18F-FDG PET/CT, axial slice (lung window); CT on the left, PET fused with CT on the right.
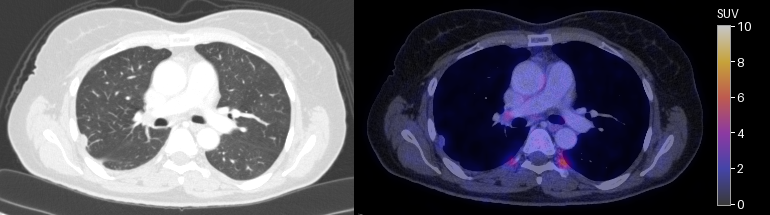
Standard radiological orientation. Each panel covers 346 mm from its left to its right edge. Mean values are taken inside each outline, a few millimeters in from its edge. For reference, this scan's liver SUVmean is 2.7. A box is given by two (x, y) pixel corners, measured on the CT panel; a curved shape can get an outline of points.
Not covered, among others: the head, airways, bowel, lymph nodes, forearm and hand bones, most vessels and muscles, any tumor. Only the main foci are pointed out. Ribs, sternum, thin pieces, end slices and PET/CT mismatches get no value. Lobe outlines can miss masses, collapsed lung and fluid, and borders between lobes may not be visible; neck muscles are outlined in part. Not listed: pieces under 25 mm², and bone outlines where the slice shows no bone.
Thoracic level.
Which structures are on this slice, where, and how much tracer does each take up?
Left lower lobe (206, 135)-(279, 180): SUVmean 0.6, well below the liver. Right lower lobe (98, 127)-(169, 171): SUVmean 0.8, well below the liver. Left upper lobe (195, 42)-(291, 152): SUVmean 0.5, well below the liver. Right upper lobe, (76, 46)-(171, 158), SUVmean 0.6, well below the liver. Aorta, (153, 62)-(185, 94) and (196, 129)-(218, 149), SUVmean 1.9, below the liver. Pulmonary artery, outline (198, 61) (208, 62) (214, 70) (209, 106) (232, 122) (228, 131) (219, 131) (210, 125) (198, 106) (178, 114) (152, 115) (153, 110) (186, 89) (189, 67), SUVmean 1.9, below the liver. The left deep back muscles are at (186, 172)-(217, 191), SUVmean 1.0. Right deep back muscles, (143, 169)-(177, 186), SUVmean 1.0. Left scapula: (283, 135)-(315, 174). Right scapula: (44, 130)-(81, 172). Sternum: (169, 34)-(193, 45). Vertebrae (parts of two levels) (166, 129)-(195, 154) and (164, 162)-(198, 172) and (201, 169)-(208, 175) and (179, 176)-(183, 183): SUVmean 2.4. Right ribs: (101, 42)-(123, 57) and (70, 78)-(78, 94) and (70, 119)-(75, 138) and (86, 158)-(112, 178). Left ribs at (241, 42)-(263, 57) and (284, 78)-(294, 98) and (286, 127)-(292, 149) and (239, 173)-(271, 189).
Focal uptake in the chest, left of the midline, next to the left lower lobe and the spine, at (200, 155)-(210, 167): peak SUV 5.6 in this picture.